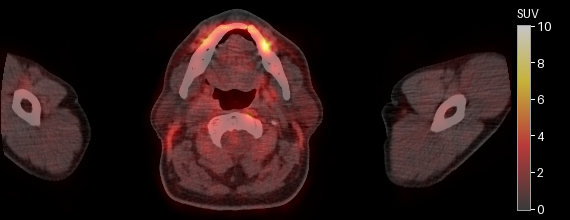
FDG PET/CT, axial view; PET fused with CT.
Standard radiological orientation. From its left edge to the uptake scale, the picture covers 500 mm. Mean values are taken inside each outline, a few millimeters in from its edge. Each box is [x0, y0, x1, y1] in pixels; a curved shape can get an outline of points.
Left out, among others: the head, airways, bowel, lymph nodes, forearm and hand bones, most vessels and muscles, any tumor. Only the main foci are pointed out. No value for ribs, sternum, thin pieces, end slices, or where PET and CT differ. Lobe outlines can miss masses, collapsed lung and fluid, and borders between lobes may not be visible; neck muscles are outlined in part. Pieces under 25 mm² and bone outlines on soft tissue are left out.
Level of the upper cervical spine.
Structures:
- Left humerus: [431, 94, 465, 131]; SUVmean about 1.0
- Right humerus: [12, 89, 40, 125]; SUVmean about 1.1
- Cervical vertebrae (parts of two levels): [208, 113, 253, 144] and [255, 120, 260, 136]; SUVmean about 1.9
Increased uptake at the level of the upper neck, over 4 cm in front of the spine, near the midline covers [194, 23, 275, 56] (peak SUV 8.3 in this picture). Focal uptake at the level of the upper neck, left of the midline, next to the spine, at [243, 108, 259, 123]: peak SUV 4.8 in this picture. Focal uptake at the level of the upper neck, far right of the midline, at [166, 127, 177, 148]: peak SUV 3.9 in this picture. There is a focus of increased uptake at the level of the upper neck, left of the midline, in front of the spine (peak SUV 3.5 in this picture), at [267, 91, 273, 99]. Focal uptake at the level of the upper neck, right of the midline, next to the spine, at [211, 101, 218, 118]: peak SUV 3.2 in this picture. At the edge of a vertebra, degenerative change or muscle can take up FDG; infection, inflammation or a tumor can look the same.